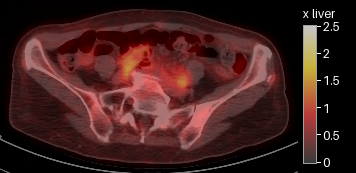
[18F]FDG PET/CT, transverse slice; PET fused with CT.
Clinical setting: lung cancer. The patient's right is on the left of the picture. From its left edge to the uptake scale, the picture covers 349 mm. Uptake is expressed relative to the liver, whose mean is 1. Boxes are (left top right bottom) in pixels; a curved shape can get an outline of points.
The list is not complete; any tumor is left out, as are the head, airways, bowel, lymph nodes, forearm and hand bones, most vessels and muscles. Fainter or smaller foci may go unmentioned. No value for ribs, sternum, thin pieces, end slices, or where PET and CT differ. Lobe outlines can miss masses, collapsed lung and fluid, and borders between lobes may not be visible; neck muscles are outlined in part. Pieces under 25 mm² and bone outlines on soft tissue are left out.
The slice passes through the pelvis.
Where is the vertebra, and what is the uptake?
At (125 73 168 110); mean uptake 0.6 times the liver's.
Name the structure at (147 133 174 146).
Left deep back muscles, mean uptake 0.4 times the liver's.
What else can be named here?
Right iliac vein: (113 67 127 83)
Sacrum: (132 105 193 131) and outline 100,94 105,100 115,103 122,114 130,113 135,127 128,121 123,123 116,119 115,113 101,104 and (140 131 145 141); mean uptake 0.5 times the liver's
Left iliacus: outline 245,72 243,80 231,90 214,99 202,100 204,95 235,81
Right iliacus: (59 72 88 88)
Left gluteus medius: outline 263,81 269,82 268,88 252,105 214,126 206,126 221,105; mean uptake 0.3 times the liver's
Right gluteus maximus: (65 114 89 135)
Left iliac vein: (160 75 187 96); mean uptake 0.7 times the liver's
Right psoas: (95 56 115 77); mean uptake 0.4 times the liver's
Left gluteus maximus: (199 124 227 143)
Right iliac artery: (122 52 140 67)
Left psoas: (181 61 202 85); mean uptake 0.5 times the liver's
Right ilium: outline 34,38 39,41 47,62 56,73 75,87 97,96 111,125 107,141 102,141 93,131 89,113 74,92 48,74 27,67 25,49 27,43; mean uptake 0.5 times the liver's
Right gluteus medius: outline 32,70 44,74 70,92 85,108 87,116 82,117 46,90 31,76; mean uptake 0.3 times the liver's
Left iliac artery: (180 79 185 83)
Right deep back muscles: (113 127 137 144); mean uptake 0.4 times the liver's
Left ilium: outline 256,44 266,47 270,53 265,63 268,78 241,90 218,105 206,119 199,136 188,147 183,148 180,135 191,121 196,106 221,98 243,82 249,72; mean uptake 0.5 times the liver's